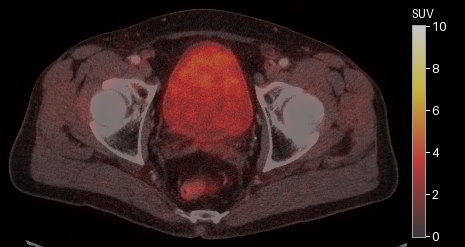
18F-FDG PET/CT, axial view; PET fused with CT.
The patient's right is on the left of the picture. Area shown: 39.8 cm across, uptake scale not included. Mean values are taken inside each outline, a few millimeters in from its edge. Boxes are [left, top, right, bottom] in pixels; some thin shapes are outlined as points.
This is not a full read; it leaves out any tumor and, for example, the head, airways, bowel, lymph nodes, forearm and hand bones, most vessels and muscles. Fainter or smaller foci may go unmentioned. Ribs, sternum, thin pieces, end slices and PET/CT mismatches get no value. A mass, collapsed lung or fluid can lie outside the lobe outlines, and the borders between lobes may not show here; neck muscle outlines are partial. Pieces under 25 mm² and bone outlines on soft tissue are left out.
The slice passes through the pelvis.
The urinary bladder is at [163, 41, 252, 141], peak SUV 4.7 in this picture. Left external iliac or femoral artery at [280, 57, 288, 67]. The right external iliac or femoral artery is at [130, 54, 139, 64]. The left external iliac or femoral vein is at [266, 63, 280, 78]. Right external iliac or femoral vein at [138, 60, 151, 75]. The left gluteus maximus is at [232, 159, 374, 221], SUVmean 0.6. Right gluteus maximus outline 41,148 63,159 100,165 136,177 165,200 173,210 173,218 160,218 108,193 43,181 33,172 33,162: SUVmean 0.6. Left gluteus medius, [327, 108, 370, 166], SUVmean 0.8. Right gluteus medius [38, 91, 76, 155]: SUVmean 0.8. The left gluteus minimus is at outline 346,97 350,99 351,112 345,130 325,152 318,155 318,145 334,127, SUVmean 0.9. The right gluteus minimus is at [66, 106, 99, 147], SUVmean 0.8. Left iliopsoas [284, 60, 328, 85]: SUVmean 0.9. Right iliopsoas [87, 51, 134, 76]: SUVmean 0.8. The left ilium and acetabulum are at [255, 82, 317, 172], SUVmean 0.5. Right ilium and acetabulum, [92, 79, 157, 164], SUVmean 0.5. The coccyx or lowest sacrum is at [177, 210, 229, 222]. Left femur, [284, 94, 324, 133], SUVmean 0.3. Right femur, [89, 92, 123, 124], SUVmean 0.3.
On PET there is increased uptake at [180, 53, 231, 77], [199, 74, 211, 85] and [226, 77, 237, 93], in or next to the urinary bladder (brightest of these: peak SUV 4.7 in this picture).